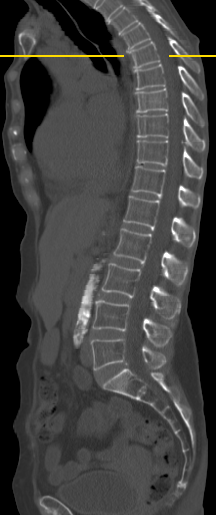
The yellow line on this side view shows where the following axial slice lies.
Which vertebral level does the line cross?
The slice is at T7.
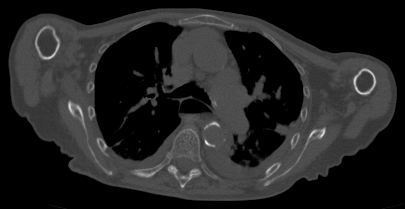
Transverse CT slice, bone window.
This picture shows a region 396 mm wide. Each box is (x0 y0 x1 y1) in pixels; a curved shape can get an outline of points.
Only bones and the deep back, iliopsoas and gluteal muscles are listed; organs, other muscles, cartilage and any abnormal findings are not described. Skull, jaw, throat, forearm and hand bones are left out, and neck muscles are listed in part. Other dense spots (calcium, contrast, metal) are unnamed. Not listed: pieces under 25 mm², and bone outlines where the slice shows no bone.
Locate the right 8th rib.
At (134 155 169 176).
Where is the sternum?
At (181 14 233 27).
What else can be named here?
Left deep back muscles: (188 178 215 191)
Left 3rd rib: (294 63 304 74)
Right 3rd rib: (99 44 109 53)
Part of T8: (168 166 177 170)
Right 7th rib: (97 138 109 156)
Right 6th rib: (88 106 93 119)
Left 5th rib: (301 109 306 120)
T7 vertebra: (170 129 200 162) and (168 167 200 186)
Right scapula: outline 69,100 79,104 89,144 99,163 110,170 110,174 94,160 88,148 84,129 69,110
Left 2nd rib: (264 34 281 48)
Left 4th rib: (304 86 309 97)
Left scapula: outline 318,127 326,128 323,135 309,143 297,162 286,173 265,185 265,178 283,172 296,161 310,133
Right 2nd rib: (131 21 149 29)
Right humerus: (35 25 60 59)
Right deep back muscles: (153 174 177 188)
Left 6th rib: (291 134 298 148)
Left 7th rib: (261 163 280 180)
Left humerus: (353 67 376 94)
Right 4th rib: (90 63 96 71)
Left 8th rib: (201 164 215 177)
Right 5th rib: (87 81 93 93)